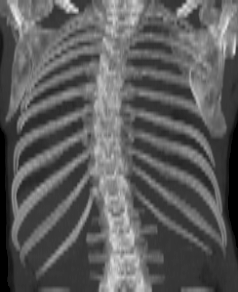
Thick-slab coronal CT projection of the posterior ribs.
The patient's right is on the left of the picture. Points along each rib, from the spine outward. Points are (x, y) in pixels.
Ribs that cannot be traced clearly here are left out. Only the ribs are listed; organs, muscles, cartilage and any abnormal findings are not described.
Right 2nd rib: (72, 21)
Right 3rd rib: (92, 24) (71, 30)
Right 4th rib: (90, 37) (67, 44)
Right 5th rib: (86, 49) (63, 60) (39, 76)
Right 6th rib: (82, 69) (59, 78) (37, 91)
Right 7th rib: (79, 89) (57, 99) (35, 110)
Right 8th rib: (77, 114) (56, 124) (35, 135)
Right 9th rib: (77, 137) (57, 152) (37, 162)
Right 10th rib: (78, 159) (60, 176) (41, 190)
Right 11th rib: (81, 183) (65, 204) (48, 223)
Right 12th rib: (87, 210) (72, 236) (54, 256)
Left 1st rib: (152, 6)
Left 2nd rib: (172, 13)
Left 3rd rib: (151, 21)
Left 4th rib: (148, 37) (167, 42)
Left 5th rib: (144, 53) (163, 57)
Left 6th rib: (139, 72) (160, 74) (180, 79)
Left 7th rib: (137, 91) (157, 95) (178, 101)
Left 8th rib: (135, 112) (156, 119) (177, 126)
Left 9th rib: (135, 133) (156, 143) (177, 148)
Left 10th rib: (136, 153) (158, 166) (180, 176)
Left 11th rib: (138, 172) (162, 191) (187, 211)
Left 12th rib: (143, 199) (169, 222) (193, 239)